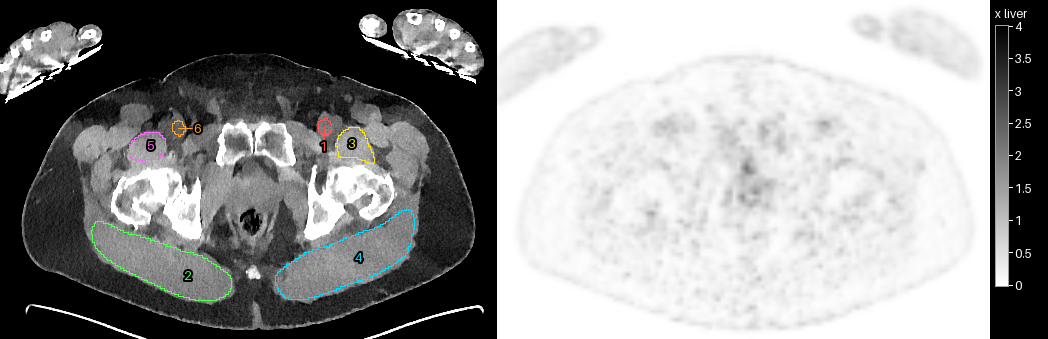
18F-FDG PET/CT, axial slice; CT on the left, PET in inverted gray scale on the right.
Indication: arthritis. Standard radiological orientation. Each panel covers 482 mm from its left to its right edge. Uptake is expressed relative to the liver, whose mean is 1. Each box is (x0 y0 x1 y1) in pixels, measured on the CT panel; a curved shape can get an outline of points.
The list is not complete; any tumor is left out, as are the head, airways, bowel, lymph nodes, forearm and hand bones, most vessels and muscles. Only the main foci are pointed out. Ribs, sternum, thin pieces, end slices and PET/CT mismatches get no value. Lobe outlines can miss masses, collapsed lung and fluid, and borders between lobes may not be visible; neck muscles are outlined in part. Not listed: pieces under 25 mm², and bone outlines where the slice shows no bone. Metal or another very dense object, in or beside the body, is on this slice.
The slice passes through the pelvis.
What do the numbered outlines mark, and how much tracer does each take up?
1: left femoral vein
2: right gluteus maximus, mean uptake 0.2 times the liver's
3: left iliopsoas, mean uptake 0.3 times the liver's
4: left gluteus maximus, mean uptake 0.2 times the liver's
5: right iliopsoas, mean uptake 0.3 times the liver's
6: right femoral vein
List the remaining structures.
Left acetabulum and ischium: (304 182 344 239); mean uptake 0.3 times the liver's
Left pubic bone: (255 123 295 167); mean uptake 0.6 times the liver's
Right acetabulum and ischium: (163 180 200 239); mean uptake 0.3 times the liver's
Right pubic bone: (215 122 252 167); mean uptake 0.7 times the liver's
Coccyx or lowest sacrum: (247 266 258 277)
Left femur: (325 163 395 219); mean uptake 0.2 times the liver's
Right femur: (110 166 182 228); mean uptake 0.2 times the liver's